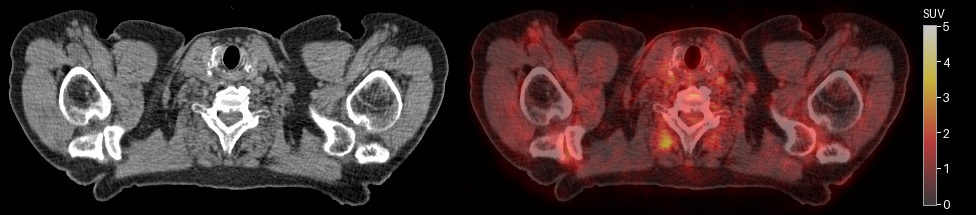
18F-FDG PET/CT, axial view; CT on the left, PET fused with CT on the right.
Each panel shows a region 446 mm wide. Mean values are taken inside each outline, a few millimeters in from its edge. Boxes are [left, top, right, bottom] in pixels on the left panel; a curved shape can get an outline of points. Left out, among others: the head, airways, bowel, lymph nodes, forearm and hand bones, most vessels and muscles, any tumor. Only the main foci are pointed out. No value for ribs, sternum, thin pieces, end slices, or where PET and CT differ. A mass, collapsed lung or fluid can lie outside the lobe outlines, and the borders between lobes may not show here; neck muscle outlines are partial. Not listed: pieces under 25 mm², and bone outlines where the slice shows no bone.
Level of the lower cervical spine.
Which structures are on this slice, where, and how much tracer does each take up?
Outlined structures:
- Left lobe of the thyroid: [248, 59, 256, 78]
- Left paraspinal muscles (part): [237, 129, 267, 161]; mean SUV 1.3
- Right paraspinal muscles (part): [187, 125, 216, 158]; mean SUV 2.0
- Left clavicle: [309, 108, 354, 155]; mean SUV 1.1
- Right clavicle: [103, 125, 126, 159]; mean SUV 1.3
- Left humerus: [346, 71, 401, 132]; mean SUV 0.5
- Right humerus: [58, 67, 109, 127]; mean SUV 0.6
- Left scapula: [356, 144, 387, 163]; mean SUV 0.7
- Right scapula: [68, 131, 103, 158]; mean SUV 1.0
- Cervical vertebrae (parts of two levels): [216, 86, 247, 101] and outline 216,99 225,106 238,106 247,100 248,111 267,111 267,116 259,116 255,125 241,132 229,153 202,114 193,110 193,103 212,108; mean SUV 1.4